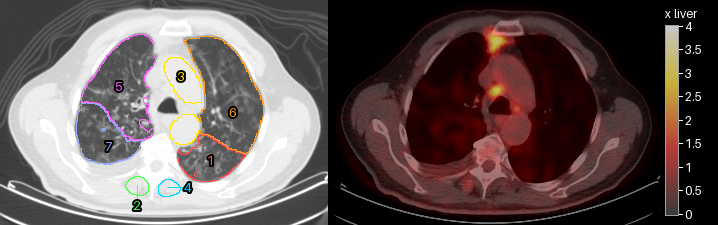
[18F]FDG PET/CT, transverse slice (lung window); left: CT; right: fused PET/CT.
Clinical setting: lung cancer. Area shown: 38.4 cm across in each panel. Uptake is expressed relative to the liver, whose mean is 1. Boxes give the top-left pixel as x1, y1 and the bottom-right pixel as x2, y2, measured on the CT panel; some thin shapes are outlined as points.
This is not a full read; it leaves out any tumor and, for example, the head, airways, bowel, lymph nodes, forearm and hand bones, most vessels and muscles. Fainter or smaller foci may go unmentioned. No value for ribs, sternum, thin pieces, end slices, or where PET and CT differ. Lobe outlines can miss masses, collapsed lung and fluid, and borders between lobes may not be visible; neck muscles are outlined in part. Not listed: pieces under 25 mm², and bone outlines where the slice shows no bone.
Chest.
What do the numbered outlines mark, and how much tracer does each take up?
1: left lower lobe, mean uptake 0.5 times the liver's
2: right deep back muscles, mean uptake 0.8 times the liver's
3: aorta, mean uptake 0.7 times the liver's
4: left deep back muscles, mean uptake 0.5 times the liver's
5: right upper lobe, mean uptake 0.4 times the liver's
6: left upper lobe, mean uptake 0.3 times the liver's
7: right lower lobe, mean uptake 0.4 times the liver's
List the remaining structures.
Left scapula: outline 281,138 286,139 285,145 269,154 263,169 259,173 240,184 234,190 234,195 221,196 218,194 228,187 236,186 257,173 263,166 265,159 274,143
Right scapula: outline 42,120 48,121 55,128 62,156 76,169 93,190 92,192 83,190 83,183 79,176 61,158 55,138 42,129
Sternum: x1=160 y1=21 x2=190 y2=36
Vertebrae (parts of two levels): x1=148 y1=134 x2=172 y2=152 and outline 146,142 155,144 158,150 167,153 167,164 179,176 164,177 154,186 152,192 149,181 138,171 147,167 155,174 164,164 158,158 145,163
Right ribs: x1=93 y1=43 x2=113 y2=72 and x1=73 y1=91 x2=79 y2=113 and x1=68 y1=125 x2=74 y2=144 and x1=72 y1=153 x2=86 y2=171
Left ribs: x1=238 y1=50 x2=255 y2=80 and x1=259 y1=117 x2=267 y2=141 and x1=237 y1=153 x2=253 y2=172 and x1=170 y1=154 x2=179 y2=169 and x1=197 y1=181 x2=225 y2=190
A focus of increased uptake lies in the chest, near the midline, next to the sternum and the right upper lobe, at x1=154 y1=29 x2=177 y2=54; peak uptake 3.4 times the liver's mean. There is a focus of increased uptake in the chest, near the midline, next to the aorta (peak uptake 3.1 times the liver's mean), at x1=156 y1=82 x2=170 y2=98.